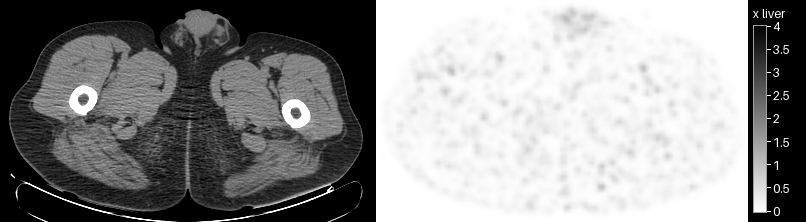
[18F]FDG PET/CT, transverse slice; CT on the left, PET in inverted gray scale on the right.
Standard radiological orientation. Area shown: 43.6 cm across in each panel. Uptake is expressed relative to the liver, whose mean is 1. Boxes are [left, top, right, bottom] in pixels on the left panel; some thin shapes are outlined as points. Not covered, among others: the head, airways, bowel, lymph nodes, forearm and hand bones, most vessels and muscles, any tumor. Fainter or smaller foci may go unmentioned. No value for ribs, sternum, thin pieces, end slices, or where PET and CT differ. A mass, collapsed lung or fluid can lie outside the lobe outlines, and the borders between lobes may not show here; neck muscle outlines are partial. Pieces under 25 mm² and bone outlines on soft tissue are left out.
Upper thighs.
[{"structure": "left gluteus maximus", "location": "[236, 141, 315, 187]", "uptake": "about 0.2 x liver"}, {"structure": "right gluteus maximus", "location": "[58, 128, 144, 187]", "uptake": "about 0.2 x liver"}, {"structure": "left femur", "location": "[282, 99, 310, 128]", "uptake": "about 0.2 x liver"}, {"structure": "right femur", "location": "[69, 85, 97, 114]", "uptake": "about 0.3 x liver"}]